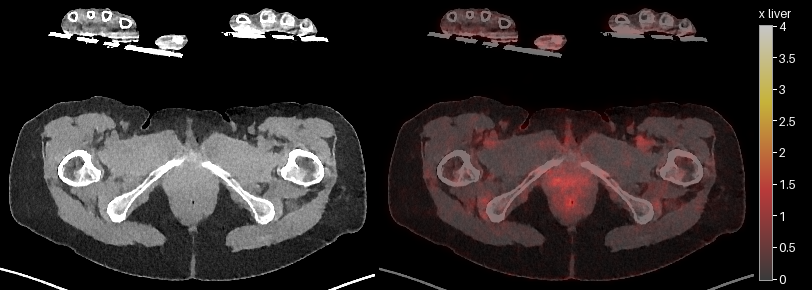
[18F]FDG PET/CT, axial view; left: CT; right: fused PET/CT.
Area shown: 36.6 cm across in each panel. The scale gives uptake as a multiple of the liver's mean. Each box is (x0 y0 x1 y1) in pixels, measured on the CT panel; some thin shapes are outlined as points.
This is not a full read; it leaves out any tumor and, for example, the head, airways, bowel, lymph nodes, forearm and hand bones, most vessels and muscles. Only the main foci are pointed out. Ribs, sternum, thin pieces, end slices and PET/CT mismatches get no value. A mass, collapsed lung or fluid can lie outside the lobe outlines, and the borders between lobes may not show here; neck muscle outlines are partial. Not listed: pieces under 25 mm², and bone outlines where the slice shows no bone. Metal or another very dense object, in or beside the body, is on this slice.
Pelvis.
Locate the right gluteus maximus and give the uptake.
Outline 56,189 87,207 105,223 150,227 161,235 162,240 153,245 114,243 86,233 60,216 53,197; mean uptake 0.2 times the liver's.
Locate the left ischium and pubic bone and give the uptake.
Outline 200,154 228,172 244,191 258,199 268,200 274,209 271,221 266,224 258,222 240,195 210,168 200,164 195,158; mean uptake 0.3 times the liver's.
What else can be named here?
Right inferior pubic (ischiopubic) ramus and ischium: outline 180,156 183,159 137,195 128,206 124,219 112,221 108,214 112,200 133,191 155,168; mean uptake 0.3 times the liver's
Left femur: (281 148 323 185); mean uptake 0.3 times the liver's
Left gluteus maximus: outline 322,193 326,203 321,216 306,229 270,245 236,251 231,248 230,235 236,230 270,226; mean uptake 0.2 times the liver's
Right femur: (58 149 99 185); mean uptake 0.3 times the liver's